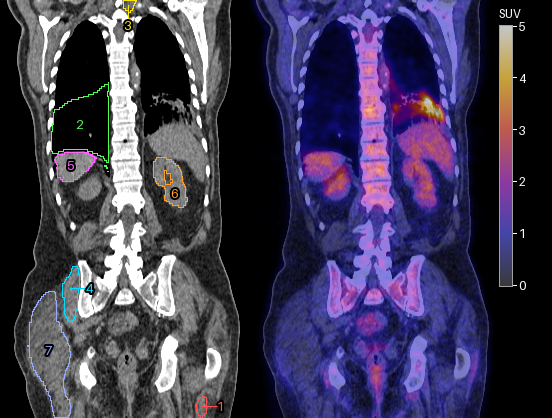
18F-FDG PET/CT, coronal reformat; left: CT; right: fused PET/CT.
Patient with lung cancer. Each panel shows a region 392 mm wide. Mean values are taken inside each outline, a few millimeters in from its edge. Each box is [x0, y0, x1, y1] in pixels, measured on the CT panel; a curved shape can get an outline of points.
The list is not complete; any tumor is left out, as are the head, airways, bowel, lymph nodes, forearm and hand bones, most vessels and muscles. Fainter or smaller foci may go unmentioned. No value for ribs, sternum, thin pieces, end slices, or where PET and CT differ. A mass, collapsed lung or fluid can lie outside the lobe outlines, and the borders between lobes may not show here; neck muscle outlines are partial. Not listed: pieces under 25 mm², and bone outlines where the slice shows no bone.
The plane lies in the back part of the trunk.
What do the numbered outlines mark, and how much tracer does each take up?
1: left gluteus maximus, SUVmean about 0.6
2: right lower lobe, SUVmean about 0.7
3: left deep back muscles, SUVmean about 0.9
4: right gluteus medius, SUVmean about 0.8
5: liver, SUVmean about 2.2
6: left kidney, SUVmean about 2.3
7: right gluteus maximus, SUVmean about 0.7
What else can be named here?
Right kidney: [78, 176, 101, 200]; SUVmean about 2.2
Left lower lobe: [141, 71, 166, 91] and [147, 120, 157, 130]
Left upper lobe: [134, 15, 190, 100]; SUVmean about 0.5
Right upper lobe: [54, 21, 108, 108]; SUVmean about 0.5
Spleen: [148, 124, 204, 181]; SUVmean about 2.2
Aorta: [129, 62, 140, 91]
Right deep back muscles: [97, 0, 113, 16] and [97, 251, 103, 258]; SUVmean about 0.9
Left gluteus medius: [172, 262, 223, 344]; SUVmean about 0.8
Left psoas: [144, 193, 159, 235]; SUVmean about 0.8
Right psoas: [100, 189, 111, 226]
Left ilium: [156, 255, 175, 316]; SUVmean about 1.8
Left hip bone: [155, 336, 177, 393]; SUVmean about 1.2
Right ilium: [78, 261, 92, 316]; SUVmean about 1.6
Right ischium: [79, 362, 96, 389]; SUVmean about 1.0
Right hip bone: [87, 349, 92, 357]
Sacrum: [131, 272, 157, 308] and [92, 276, 115, 310] and [115, 289, 134, 303]; SUVmean about 1.8
Left clavicle: [163, 0, 167, 1]
Left femur: [205, 349, 220, 378]; SUVmean about 0.6
Left humerus: [187, 0, 207, 8]; SUVmean about 0.6
Left scapula: outline 168,0 177,0 178,2 186,0 192,7 201,7 202,9 202,25 207,49 205,102 202,102 201,98 203,64 196,37 190,22 181,9 170,10 167,5; SUVmean about 1.1
Right scapula: outline 40,15 45,17 48,21 50,21 53,17 58,17 58,20 47,30 46,34 46,46 43,56 43,81 46,89 43,89 42,83 42,54 44,46 44,34 39,21; SUVmean about 0.9
Vertebrae (parts of 17 levels): [115, 0, 122, 6] and [136, 4, 140, 8] and [112, 9, 127, 18] and [98, 15, 115, 29] and [122, 17, 133, 25] and [109, 30, 129, 46] and [109, 47, 127, 61] and [109, 62, 127, 78] and [111, 79, 131, 93] and [111, 92, 130, 106] and [112, 107, 133, 123] and [112, 124, 136, 140] and [112, 141, 138, 158] and [111, 161, 138, 181] and [114, 182, 142, 201] and [131, 201, 143, 213] and [115, 202, 125, 211] and outline 119,221 121,223 123,237 121,238 120,248 117,248 119,236 112,231 103,231 109,225 114,225 and [131, 223, 144, 235] and [109, 236, 140, 269] and [104, 257, 108, 265] and [137, 257, 141, 267] and [125, 262, 138, 278] and [108, 264, 121, 278]; SUVmean about 2.3
Right ribs: [90, 17, 97, 23] and [102, 30, 108, 36] and [60, 32, 68, 46] and [106, 45, 108, 51] and [54, 51, 59, 63] and [50, 67, 56, 78] and [49, 84, 54, 93] and [49, 101, 53, 110] and [48, 118, 51, 128] and [46, 141, 49, 153] and [49, 167, 52, 179] and [56, 195, 59, 203] and [70, 223, 74, 230]
Left ribs: [149, 7, 166, 20] and [134, 17, 139, 21] and [129, 30, 132, 38] and [176, 34, 183, 48] and [130, 45, 131, 50] and [185, 54, 190, 65] and [188, 69, 193, 80] and [191, 84, 196, 95] and [193, 99, 198, 110] and [197, 116, 201, 128] and [202, 139, 206, 151] and [207, 165, 208, 175] and [205, 195, 207, 205]
Focal uptake in the chest, left of the midline, next to the left upper lobe, at [170, 96, 193, 119]: peak over SUV 5, where the scale ends.